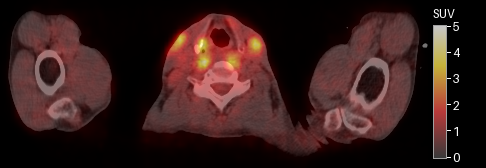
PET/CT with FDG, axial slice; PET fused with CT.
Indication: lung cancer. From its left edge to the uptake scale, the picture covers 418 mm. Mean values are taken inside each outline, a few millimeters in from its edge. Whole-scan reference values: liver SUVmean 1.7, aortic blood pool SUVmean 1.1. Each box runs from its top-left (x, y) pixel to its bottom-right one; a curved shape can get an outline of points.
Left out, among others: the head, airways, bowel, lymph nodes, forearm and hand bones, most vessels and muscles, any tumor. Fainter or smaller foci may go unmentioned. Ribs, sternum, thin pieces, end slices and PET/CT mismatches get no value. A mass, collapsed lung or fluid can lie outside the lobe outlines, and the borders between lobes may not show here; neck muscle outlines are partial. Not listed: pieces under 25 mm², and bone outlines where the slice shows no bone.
Level of the lower cervical spine.
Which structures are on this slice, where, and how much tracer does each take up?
On this slice:
- Left deep back muscles (part): (229, 99) to (248, 122); SUVmean 0.7
- Right deep back muscles (part): (184, 99) to (211, 122); SUVmean 0.8
- Left clavicle: (325, 110) to (340, 126)
- Left humerus: (346, 57) to (388, 115); SUVmean 0.4
- Right humerus: (35, 50) to (64, 96); SUVmean 0.4
- Left scapula: (340, 105) to (370, 133); SUVmean 0.5
- Right scapula: (48, 98) to (70, 119); SUVmean 0.6
- Cervical vertebrae (parts of two levels): (214, 62) to (232, 68) and (188, 69) to (249, 108); SUVmean 1.2
A focus of increased uptake lies in the lower neck, right of the midline, in front of the spine, at (197, 38) to (210, 68); peak SUV 4.5 in this picture. There is a focus of increased uptake in the lower neck, far right of the midline (peak SUV 4.0 in this picture), at (174, 35) to (185, 49). A focus of increased uptake lies in the lower neck, left of the midline, in front of the spine, at (250, 38) to (261, 51); peak SUV 4.0 in this picture. A focus of increased uptake lies in the lower neck, left of the midline, next to the spine, at (227, 55) to (238, 67); peak SUV 3.6 in this picture. At the edge of a vertebra, degenerative change or muscle can take up FDG; infection, inflammation or a tumor can look the same.